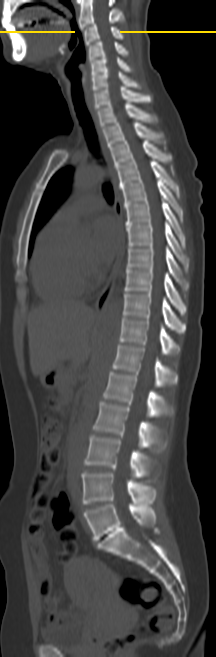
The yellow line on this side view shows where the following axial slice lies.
The line runs through the body of C3.
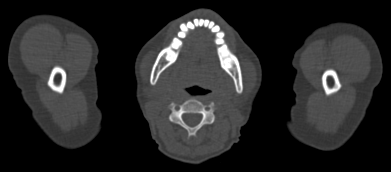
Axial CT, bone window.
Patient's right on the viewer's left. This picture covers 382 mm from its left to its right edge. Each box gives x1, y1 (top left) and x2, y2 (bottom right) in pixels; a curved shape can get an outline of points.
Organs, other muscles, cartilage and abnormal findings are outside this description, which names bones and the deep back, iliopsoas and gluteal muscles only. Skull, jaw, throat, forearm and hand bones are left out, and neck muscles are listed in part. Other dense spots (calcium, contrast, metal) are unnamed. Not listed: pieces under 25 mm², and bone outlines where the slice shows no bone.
On this slice:
- C3 vertebra: x1=168 y1=99 x2=214 y2=135
- Left humerus: x1=322 y1=68 x2=340 y2=96
- Right humerus: x1=48 y1=65 x2=66 y2=94